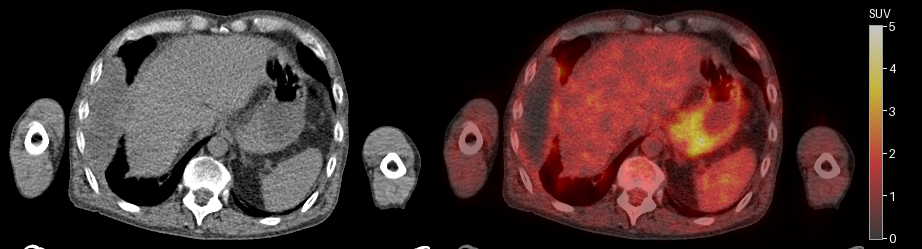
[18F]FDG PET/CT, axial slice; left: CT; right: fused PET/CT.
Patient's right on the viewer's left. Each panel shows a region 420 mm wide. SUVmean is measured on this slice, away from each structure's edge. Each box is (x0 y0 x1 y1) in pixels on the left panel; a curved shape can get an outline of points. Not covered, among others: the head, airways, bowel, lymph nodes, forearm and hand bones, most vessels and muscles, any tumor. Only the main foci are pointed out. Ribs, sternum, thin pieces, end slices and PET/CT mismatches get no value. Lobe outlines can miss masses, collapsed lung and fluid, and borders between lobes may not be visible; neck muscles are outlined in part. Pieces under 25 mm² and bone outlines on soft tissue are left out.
Level of the lung bases and upper abdomen.
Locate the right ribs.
At (91 62 100 83) and (80 102 88 118) and (77 133 84 152) and (86 170 97 192) and (120 202 139 211).
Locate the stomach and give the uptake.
At (234 53 305 154); SUVmean 2.1; in or next to it: peak SUV 4.5 in this picture.
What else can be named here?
Right middle lobe: (120 38 153 66)
Left adrenal gland: (242 155 247 164)
Right lower lobe: outline 197,147 182,168 173,191 157,203 132,203 112,191 108,184 103,166 106,158 118,171 121,190 127,193 137,185 136,178 149,181 167,178 178,162; SUVmean 0.7
Spleen: (260 148 321 212); SUVmean 1.9
Left deep back muscles: (205 212 254 232); SUVmean 0.8
Left humerus: (381 152 405 178); SUVmean 0.6
Left upper lobe: (298 45 324 67)
Left lower lobe: (302 56 327 83)
Right humerus: (25 122 48 154); SUVmean 0.7
Left ribs: (312 44 325 58) and (334 84 342 103) and (334 124 342 141) and (328 158 334 177) and (302 193 316 211) and (260 218 279 224)
Aorta: (208 136 227 155); SUVmean 1.1
Inferior vena cava: (189 121 197 127)
Right deep back muscles: (151 204 193 227); SUVmean 0.7
Vertebrae (parts of two levels): (185 156 228 191) and (183 193 193 203) and (209 193 221 206) and (186 202 219 223)
Liver: (120 35 274 175); SUVmean 1.5